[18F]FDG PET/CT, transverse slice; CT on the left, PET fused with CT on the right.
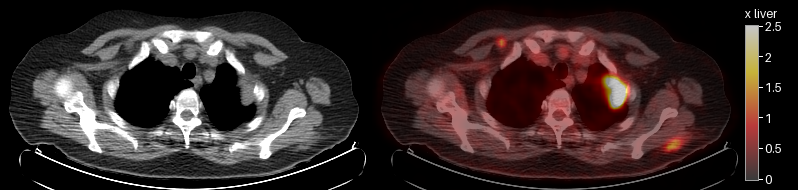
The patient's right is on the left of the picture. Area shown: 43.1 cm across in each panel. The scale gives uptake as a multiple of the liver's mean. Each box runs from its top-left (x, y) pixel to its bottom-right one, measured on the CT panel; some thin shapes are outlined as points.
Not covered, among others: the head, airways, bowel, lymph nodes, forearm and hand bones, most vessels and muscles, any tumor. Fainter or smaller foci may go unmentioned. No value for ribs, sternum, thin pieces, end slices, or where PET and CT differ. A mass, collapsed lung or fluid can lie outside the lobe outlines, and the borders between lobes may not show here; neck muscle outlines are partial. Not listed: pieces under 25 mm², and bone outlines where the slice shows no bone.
The slice passes through the thoracic inlet.
Upper lobe of the left lung, (200, 64) to (254, 129), about 0.3 x liver. Upper lobe of the right lung, (115, 59) to (191, 127), about 0.3 x liver. Left paraspinal muscles (191, 128) to (210, 147): about 0.4 x liver. The right paraspinal muscles are at (160, 126) to (182, 145), about 0.3 x liver. Left clavicle: (206, 39) to (222, 55). The right clavicle is at (154, 38) to (168, 52). Right humerus at (53, 77) to (77, 102). Left scapula at outline (296, 106) (304, 110) (304, 115) (294, 118) (272, 141) (268, 156) (262, 157) (260, 149) (232, 148) (234, 142) (262, 141) (283, 125) (289, 111). Right scapula, outline (78, 92) (88, 106) (98, 111) (94, 119) (96, 122) (126, 131) (136, 144) (127, 137) (97, 128) (94, 139) (99, 151) (91, 149) (80, 128) (79, 114) (68, 111) (64, 105), about 0.4 x liver. Sternum at (164, 30) to (184, 43) and (194, 32) to (211, 42). Vertebrae (parts of two levels): (181, 89) to (194, 95) and (173, 97) to (200, 147). The right ribs are at (130, 46) to (148, 68) and (109, 84) to (117, 97) and (170, 102) to (174, 109) and (111, 112) to (125, 126). Left ribs at (227, 55) to (243, 73) and (254, 87) to (263, 100) and (247, 118) to (260, 130).
A focus of increased uptake lies in the left lung field, in or next to the upper lobe of the left lung, at (231, 75) to (254, 108); peak above the display maximum of 2.5 x liver. There is a focus of increased uptake at the level of the chest, 13 cm left of the midline (up to 1.6 x liver), at (295, 142) to (304, 148).